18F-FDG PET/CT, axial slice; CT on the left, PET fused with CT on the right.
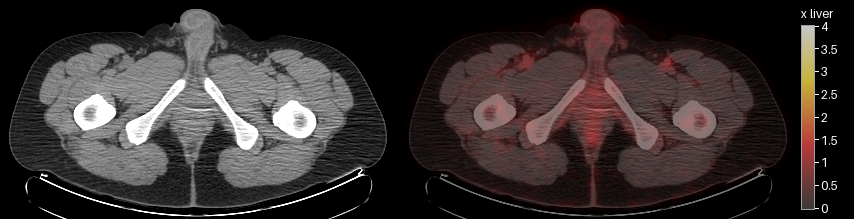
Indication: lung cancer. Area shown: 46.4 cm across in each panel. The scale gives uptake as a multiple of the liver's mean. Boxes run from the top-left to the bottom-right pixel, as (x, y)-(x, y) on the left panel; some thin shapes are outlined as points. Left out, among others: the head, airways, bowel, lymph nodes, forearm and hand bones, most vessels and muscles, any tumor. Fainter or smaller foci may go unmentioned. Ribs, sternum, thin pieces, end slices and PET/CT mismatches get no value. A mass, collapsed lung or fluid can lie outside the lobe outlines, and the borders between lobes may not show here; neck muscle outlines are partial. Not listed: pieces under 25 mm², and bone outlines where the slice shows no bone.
Pelvis.
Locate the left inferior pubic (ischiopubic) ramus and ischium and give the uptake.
Outline (205, 79) (213, 83) (236, 115) (257, 130) (257, 137) (249, 148) (244, 149) (238, 144) (231, 121) (205, 89); mean uptake 0.3 times the liver's.
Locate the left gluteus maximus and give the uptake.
At (220, 145)-(314, 185); mean uptake 0.2 times the liver's.
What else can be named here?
Right iliopsoas: (100, 75)-(111, 92)
Right femur: (73, 94)-(114, 130); mean uptake 0.4 times the liver's
Left femur: (274, 100)-(315, 138); mean uptake 0.4 times the liver's
Right gluteus maximus: (68, 140)-(165, 182); mean uptake 0.2 times the liver's
Left iliopsoas: (277, 76)-(293, 100); mean uptake 0.2 times the liver's
Right inferior pubic (ischiopubic) ramus and ischium: outline (179, 80) (184, 81) (183, 87) (153, 120) (145, 139) (138, 144) (132, 143) (128, 138) (126, 125) (152, 110); mean uptake 0.4 times the liver's